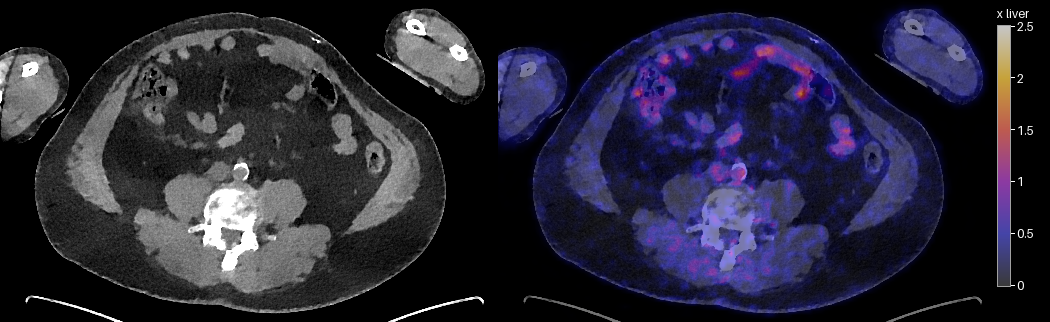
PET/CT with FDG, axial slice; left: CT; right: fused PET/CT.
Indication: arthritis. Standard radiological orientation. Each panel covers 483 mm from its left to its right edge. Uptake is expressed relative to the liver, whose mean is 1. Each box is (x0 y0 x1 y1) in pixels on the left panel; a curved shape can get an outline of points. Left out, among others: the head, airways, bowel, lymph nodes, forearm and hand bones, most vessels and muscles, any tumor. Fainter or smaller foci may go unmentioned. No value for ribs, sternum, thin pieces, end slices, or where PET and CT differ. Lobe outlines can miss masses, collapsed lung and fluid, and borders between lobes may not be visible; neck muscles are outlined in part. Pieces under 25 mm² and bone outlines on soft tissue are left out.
Abdomen.
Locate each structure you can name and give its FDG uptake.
Anatomy and uptake:
- Aorta: (233 163 248 178)
- Inferior vena cava: (209 163 229 179); mean uptake 0.8 times the liver's
- Left deep back muscles: (237 238 310 289); mean uptake 0.4 times the liver's
- Right deep back muscles: (155 235 220 283); mean uptake 0.5 times the liver's
- Left psoas: (261 180 302 225); mean uptake 0.2 times the liver's
- Right psoas: (167 175 210 217); mean uptake 0.2 times the liver's
- Vertebrae (parts of two levels): (189 188 260 250) and (269 235 275 239) and (210 240 223 248) and (222 243 249 270); mean uptake 0.4 times the liver's